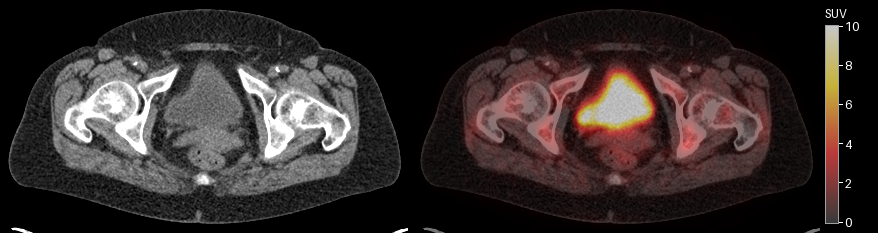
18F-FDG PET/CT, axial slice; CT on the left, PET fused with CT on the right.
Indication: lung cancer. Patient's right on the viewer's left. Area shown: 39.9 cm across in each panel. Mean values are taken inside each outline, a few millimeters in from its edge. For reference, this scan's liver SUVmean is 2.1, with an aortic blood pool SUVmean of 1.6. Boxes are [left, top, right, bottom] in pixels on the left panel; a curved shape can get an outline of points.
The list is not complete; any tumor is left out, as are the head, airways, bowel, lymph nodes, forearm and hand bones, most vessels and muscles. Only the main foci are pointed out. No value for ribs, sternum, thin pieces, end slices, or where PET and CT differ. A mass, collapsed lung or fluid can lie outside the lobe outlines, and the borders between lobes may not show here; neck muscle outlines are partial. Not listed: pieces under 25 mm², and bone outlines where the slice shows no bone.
Pelvis.
| Structure | Location | Uptake |
|---|---|---|
| urinary bladder | [164, 64, 242, 124] | peak above SUV 10, the top of the scale |
| left femoral artery | [276, 65, 288, 71] | - |
| right femoral artery | [130, 55, 138, 65] | - |
| left femoral vein | [267, 66, 277, 77] | - |
| right femoral vein | [138, 60, 148, 71] | - |
| left gluteus maximus | [224, 146, 352, 194] | SUVmean 0.6 |
| right gluteus maximus | outline 58,138 121,160 158,166 178,177 183,187 178,193 159,193 109,174 75,167 59,153 | SUVmean 0.7 |
| right gluteus medius | [56, 100, 64, 116] | - |
| left iliopsoas | [287, 69, 320, 96] | SUVmean 0.9 |
| right iliopsoas | [104, 60, 129, 76] | SUVmean 1.0 |
| left acetabulum, superior pubic ramus and ischium | outline 238,68 274,89 275,97 269,113 273,118 288,123 294,131 286,147 274,156 264,156 267,145 264,105 257,94 244,88 | SUVmean 2.2 |
| right acetabulum, superior pubic ramus and ischium | outline 176,68 171,85 156,93 149,103 141,131 146,153 141,153 116,131 116,125 140,114 144,108 139,83 161,77 | SUVmean 1.9 |
| coccyx or lowest sacrum | [198, 174, 208, 184] | - |
| left femur | [277, 90, 350, 149] | SUVmean 1.1 |
| right femur | [64, 81, 138, 141] | SUVmean 1.1 |